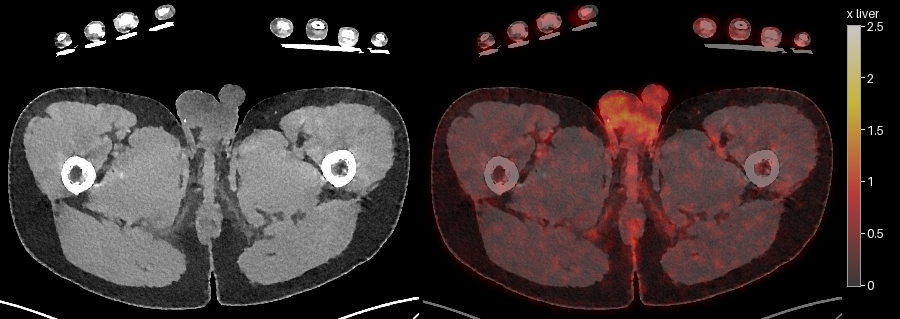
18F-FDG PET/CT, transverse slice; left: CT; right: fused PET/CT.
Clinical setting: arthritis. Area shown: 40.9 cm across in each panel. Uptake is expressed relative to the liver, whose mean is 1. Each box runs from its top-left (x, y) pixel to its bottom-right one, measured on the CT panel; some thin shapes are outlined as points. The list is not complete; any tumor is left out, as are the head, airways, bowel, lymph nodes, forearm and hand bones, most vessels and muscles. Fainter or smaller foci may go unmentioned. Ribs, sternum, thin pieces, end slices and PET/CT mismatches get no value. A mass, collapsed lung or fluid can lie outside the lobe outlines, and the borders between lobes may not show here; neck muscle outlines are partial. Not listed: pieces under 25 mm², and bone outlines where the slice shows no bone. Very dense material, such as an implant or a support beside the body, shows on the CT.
Upper thighs.
On this slice:
- Left gluteus maximus: (243, 201) to (355, 280); mean uptake 0.2 times the liver's
- Right gluteus maximus: (59, 209) to (181, 283); mean uptake 0.2 times the liver's
- Left femur: (321, 149) to (357, 187); mean uptake 0.3 times the liver's
- Right femur: (60, 155) to (94, 193); mean uptake 0.3 times the liver's